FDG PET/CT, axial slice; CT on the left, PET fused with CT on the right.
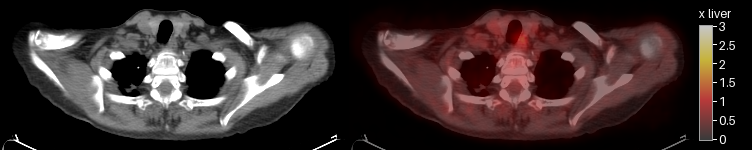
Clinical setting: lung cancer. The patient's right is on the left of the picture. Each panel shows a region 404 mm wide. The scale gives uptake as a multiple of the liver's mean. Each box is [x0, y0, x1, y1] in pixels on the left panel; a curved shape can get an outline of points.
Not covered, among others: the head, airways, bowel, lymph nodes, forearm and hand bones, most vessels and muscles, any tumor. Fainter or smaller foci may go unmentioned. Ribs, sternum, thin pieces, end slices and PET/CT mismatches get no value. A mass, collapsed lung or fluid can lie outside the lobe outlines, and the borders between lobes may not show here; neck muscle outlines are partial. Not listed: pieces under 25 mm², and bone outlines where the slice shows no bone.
The slice passes through the thoracic inlet.
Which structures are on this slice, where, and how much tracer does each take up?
Anatomy and uptake:
Left upper lobe: [187, 51, 223, 98]; mean uptake 0.2 times the liver's
Right upper lobe: [112, 55, 145, 87] and [130, 90, 136, 95]
Left thyroid lobe: [172, 19, 183, 34]
Right thyroid lobe: [149, 18, 161, 33]
Left deep back muscles: [169, 104, 189, 123]; mean uptake 0.5 times the liver's
Right deep back muscles: [139, 101, 161, 124]; mean uptake 0.5 times the liver's
Left clavicle: [226, 23, 251, 44]
Right clavicle: [36, 35, 73, 47]
Left humerus: [291, 36, 312, 58]
Left scapula: outline 275,74 283,77 231,115 225,123 222,122 243,99 245,80 255,77 256,82 263,85 and [257, 46, 273, 61]
Right scapula: [94, 78, 103, 109] and [36, 60, 54, 78]
Vertebrae (parts of four levels): [160, 52, 169, 55] and [152, 56, 178, 73] and [152, 76, 179, 88] and [151, 92, 175, 104] and [139, 100, 150, 109] and [179, 101, 190, 109]; mean uptake 0.8 times the liver's
Right ribs: [109, 49, 123, 59] and [97, 65, 111, 79] and [145, 72, 152, 81] and [104, 92, 148, 105]
Left ribs: [212, 50, 225, 61] and [178, 59, 182, 65] and [225, 68, 235, 79] and [180, 73, 184, 80] and [186, 97, 223, 105]